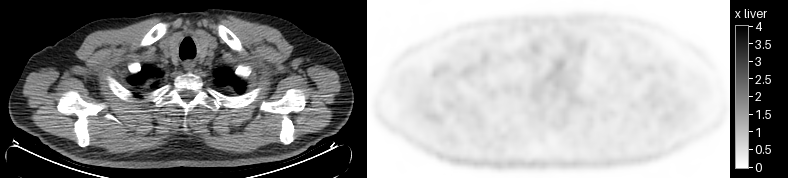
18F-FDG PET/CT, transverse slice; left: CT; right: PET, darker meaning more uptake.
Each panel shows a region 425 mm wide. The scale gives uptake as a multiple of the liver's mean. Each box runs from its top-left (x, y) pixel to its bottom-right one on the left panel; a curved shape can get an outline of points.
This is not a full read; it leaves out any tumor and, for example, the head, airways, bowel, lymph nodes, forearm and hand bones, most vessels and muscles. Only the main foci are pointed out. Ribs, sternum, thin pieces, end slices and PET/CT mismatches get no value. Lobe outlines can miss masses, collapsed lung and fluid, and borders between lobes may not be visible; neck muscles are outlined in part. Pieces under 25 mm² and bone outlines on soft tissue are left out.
Level of the thoracic inlet.
| Structure | Location | Uptake |
|---|---|---|
| upper lobe of the left lung | (214, 67) to (245, 93) | - |
| upper lobe of the right lung | (128, 65) to (162, 88) | - |
| left lobe of the thyroid | (192, 33) to (207, 60) | - |
| right lobe of the thyroid | (171, 34) to (182, 63) | - |
| left paraspinal muscles | (189, 107) to (212, 131) | about 0.6 x liver |
| right paraspinal muscles | (155, 104) to (180, 129) | about 0.5 x liver |
| left clavicle | (219, 26) to (241, 50) | - |
| right clavicle | (141, 24) to (165, 45) | - |
| left humerus | (296, 89) to (306, 96) | - |
| left scapula | (261, 89) to (305, 143) | about 0.5 x liver |
| right scapula | (58, 91) to (103, 146) | about 0.5 x liver |
| vertebrae (parts of two levels) | (174, 73) to (202, 89) and (156, 91) to (181, 106) and (192, 92) to (218, 110) and (179, 102) to (198, 114) | about 0.8 x liver |
| right ribs | (129, 60) to (139, 73) and (111, 80) to (130, 99) and (149, 85) to (171, 99) | - |
| left ribs | (236, 63) to (249, 77) and (207, 89) to (257, 107) | - |